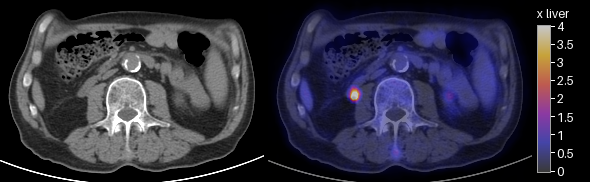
FDG PET/CT, axial slice; CT on the left, PET fused with CT on the right.
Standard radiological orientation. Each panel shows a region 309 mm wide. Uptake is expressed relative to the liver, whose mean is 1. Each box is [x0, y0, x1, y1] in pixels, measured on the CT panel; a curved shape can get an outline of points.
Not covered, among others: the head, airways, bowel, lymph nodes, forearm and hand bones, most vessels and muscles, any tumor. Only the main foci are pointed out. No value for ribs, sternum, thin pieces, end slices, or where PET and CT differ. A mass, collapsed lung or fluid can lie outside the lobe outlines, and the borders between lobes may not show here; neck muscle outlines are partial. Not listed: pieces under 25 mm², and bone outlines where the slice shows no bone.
The slice passes through the abdomen.
On this slice:
- Liver: [32, 80, 44, 109]
- Spleen: [205, 51, 226, 102]; mean uptake 0.7 times the liver's
- Aorta: [122, 54, 140, 71]; mean uptake 0.6 times the liver's
- Inferior vena cava: [103, 69, 115, 77]
- Left deep back muscles: [134, 128, 187, 160]; mean uptake 0.3 times the liver's
- Right deep back muscles: [71, 131, 124, 161]; mean uptake 0.3 times the liver's
- Left psoas: [146, 82, 168, 117]; mean uptake 0.2 times the liver's
- Right psoas: [88, 86, 102, 121]; mean uptake 0.3 times the liver's
- Vertebrae (parts of two levels): [96, 78, 168, 138] and [116, 125, 119, 130]; mean uptake 0.7 times the liver's
- Right ribs: [23, 78, 28, 85] and [30, 106, 35, 115]
Further areas of uptake in the abdomen or pelvis: [82, 88, 91, 100]; peak above 4 times the liver's mean, the top of the scale.